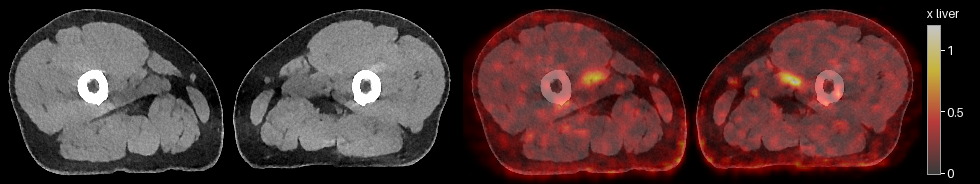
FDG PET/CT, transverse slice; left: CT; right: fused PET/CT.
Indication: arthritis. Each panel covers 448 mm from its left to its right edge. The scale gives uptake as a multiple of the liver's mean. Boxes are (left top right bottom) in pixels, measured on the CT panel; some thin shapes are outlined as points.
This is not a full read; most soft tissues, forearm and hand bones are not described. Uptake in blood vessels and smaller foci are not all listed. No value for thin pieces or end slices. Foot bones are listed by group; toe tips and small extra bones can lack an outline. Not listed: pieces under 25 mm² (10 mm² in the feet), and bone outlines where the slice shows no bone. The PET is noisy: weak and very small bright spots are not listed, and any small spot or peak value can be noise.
The slice passes through the thighs.
Structures:
- Left femur: (352 69 380 105); mean uptake 0.3 times the liver's
- Right femur: (77 69 107 105); mean uptake 0.2 times the liver's